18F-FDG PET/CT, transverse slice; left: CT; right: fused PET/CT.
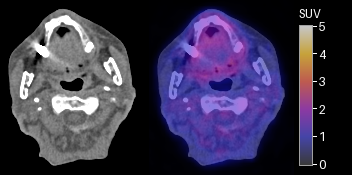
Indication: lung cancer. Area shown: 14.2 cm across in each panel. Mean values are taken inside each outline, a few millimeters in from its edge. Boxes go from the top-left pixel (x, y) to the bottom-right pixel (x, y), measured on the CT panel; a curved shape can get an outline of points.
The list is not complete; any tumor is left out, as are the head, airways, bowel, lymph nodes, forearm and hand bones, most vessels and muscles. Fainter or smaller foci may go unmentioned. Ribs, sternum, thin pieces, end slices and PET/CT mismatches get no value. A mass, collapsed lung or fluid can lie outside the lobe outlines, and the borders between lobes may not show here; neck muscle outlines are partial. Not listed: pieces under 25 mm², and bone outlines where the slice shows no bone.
Level of the upper cervical spine.
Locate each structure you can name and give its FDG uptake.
Cervical vertebra: (53, 97) to (98, 113); SUVmean 1.3